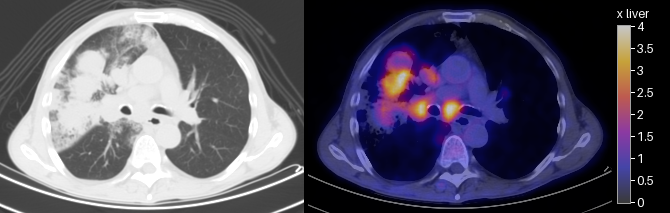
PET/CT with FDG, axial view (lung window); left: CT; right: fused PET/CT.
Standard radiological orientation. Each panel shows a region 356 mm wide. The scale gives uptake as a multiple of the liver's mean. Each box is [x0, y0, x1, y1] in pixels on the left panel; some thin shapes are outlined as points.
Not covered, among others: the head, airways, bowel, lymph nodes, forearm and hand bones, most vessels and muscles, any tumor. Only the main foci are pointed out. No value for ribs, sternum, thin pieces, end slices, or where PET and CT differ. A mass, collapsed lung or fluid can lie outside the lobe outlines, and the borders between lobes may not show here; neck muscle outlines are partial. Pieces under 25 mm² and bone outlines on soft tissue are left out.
Chest.
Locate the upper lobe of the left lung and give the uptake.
At [153, 24, 250, 143]; about 0.2 x liver.
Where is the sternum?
At [134, 12, 164, 21].
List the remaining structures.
Left scapula: [245, 134, 281, 160]
Right ribs: [52, 52, 69, 76] and [43, 94, 50, 106] and [42, 119, 50, 136] and [49, 150, 64, 174] and [109, 165, 131, 183]
Right scapula: [21, 145, 55, 170]
Right paraspinal muscles: [113, 181, 145, 198]; about 0.7 x liver
Pulmonary artery: [161, 77, 193, 119] and [131, 89, 149, 98]; about 0.8 x liver
Left ribs: [196, 24, 216, 37] and [237, 57, 250, 78] and [249, 94, 256, 106] and [249, 120, 256, 136] and [217, 153, 245, 180]
Vertebra: [132, 136, 159, 168] and [132, 170, 171, 186]; about 1.0 x liver
Left paraspinal muscles: [154, 180, 186, 198]; about 0.5 x liver
Lower lobe of the right lung: [59, 118, 141, 180]; about 0.4 x liver
Lower lobe of the left lung: [165, 121, 244, 178]; about 0.2 x liver
Aorta: [133, 56, 163, 81] and [156, 123, 179, 147]; about 0.8 x liver
An area of increased uptake lies in the chest, right of the midline, next to the lower lobe of the right lung, covering [69, 48, 127, 124]; peak above the display maximum of 4 x liver. Focal uptake in the chest, near the midline, next to the lower lobe of the right lung and the pulmonary artery, at [132, 98, 156, 125]: peak above the display maximum of 4 x liver. There is a focus of increased uptake in the chest, right of the midline (up to 2.5 x liver), at [110, 64, 131, 85].